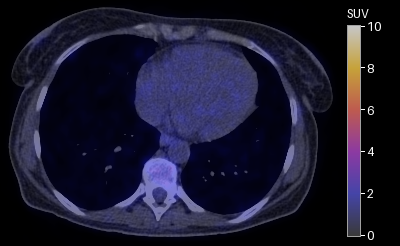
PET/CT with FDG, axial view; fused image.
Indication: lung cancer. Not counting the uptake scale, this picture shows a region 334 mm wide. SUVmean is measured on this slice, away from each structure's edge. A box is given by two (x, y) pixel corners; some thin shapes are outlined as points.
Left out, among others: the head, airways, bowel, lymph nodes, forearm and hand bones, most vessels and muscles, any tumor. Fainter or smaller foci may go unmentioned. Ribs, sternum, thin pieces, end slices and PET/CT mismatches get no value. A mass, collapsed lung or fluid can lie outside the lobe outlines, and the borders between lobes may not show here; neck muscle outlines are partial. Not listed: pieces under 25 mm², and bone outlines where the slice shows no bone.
The slice passes through the chest.
| Structure | Location | Uptake |
|---|---|---|
| left lower lobe | (182, 98)-(290, 213) | SUVmean 0.5 |
| right lower lobe | (40, 91)-(159, 208) | SUVmean 0.5 |
| right middle lobe | (46, 35)-(155, 101) | SUVmean 0.4 |
| left upper lobe | (245, 49)-(286, 104) | SUVmean 0.3 |
| myocardium | outline (234, 57) (246, 60) (255, 69) (258, 77) (255, 102) (247, 116) (229, 133) (202, 137) (196, 129) (221, 128) (239, 113) (250, 93) (250, 74) (242, 65) (230, 65) (188, 96) (179, 108) (177, 95) (203, 72) | SUVmean 1.0 |
| left atrium | (174, 111)-(193, 130) | - |
| right atrium | (136, 71)-(175, 122) | SUVmean 1.2 |
| left ventricle | (180, 65)-(250, 130) | SUVmean 1.2 |
| right ventricle | (156, 45)-(233, 96) | SUVmean 1.2 |
| aorta | (168, 140)-(190, 162) | SUVmean 1.1 |
| inferior vena cava | (137, 108)-(159, 124) | - |
| left deep back muscles | (162, 208)-(207, 227) | SUVmean 0.7 |
| right deep back muscles | (122, 206)-(153, 225) | SUVmean 0.6 |
| vertebrae (parts of two levels) | (143, 158)-(175, 202) and (143, 199)-(167, 219) | SUVmean 2.1 |
| right ribs | (57, 40)-(85, 62) and (37, 86)-(47, 108) and (34, 131)-(39, 156) and (116, 184)-(144, 207) and (54, 189)-(82, 213) | - |
| left ribs | (248, 42)-(273, 62) and (290, 97)-(296, 122) and (285, 145)-(293, 171) and (176, 186)-(203, 212) and (231, 197)-(269, 222) | - |